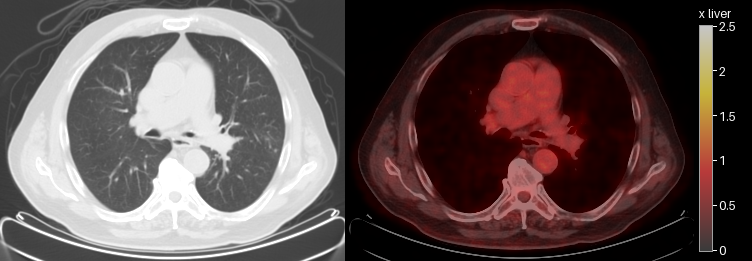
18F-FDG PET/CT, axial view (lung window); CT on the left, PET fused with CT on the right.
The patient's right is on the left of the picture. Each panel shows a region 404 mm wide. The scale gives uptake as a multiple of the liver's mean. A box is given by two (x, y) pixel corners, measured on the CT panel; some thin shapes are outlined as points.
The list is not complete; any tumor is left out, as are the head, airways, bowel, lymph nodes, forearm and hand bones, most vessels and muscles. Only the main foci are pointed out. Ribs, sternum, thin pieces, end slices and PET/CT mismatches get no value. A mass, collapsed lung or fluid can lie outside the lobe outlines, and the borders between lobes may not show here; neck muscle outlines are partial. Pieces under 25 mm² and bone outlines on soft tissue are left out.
Thoracic level.
[{"structure": "lower lobe of the left lung", "location": "(195, 146)-(277, 211)", "uptake": "about 0.2 x liver"}, {"structure": "lower lobe of the right lung", "location": "(76, 138)-(171, 211)", "uptake": "about 0.2 x liver"}, {"structure": "upper lobe of the left lung", "location": "(186, 32)-(285, 160)", "uptake": "about 0.2 x liver"}, {"structure": "upper lobe of the right lung", "location": "(67, 32)-(179, 164)", "uptake": "about 0.2 x liver"}, {"structure": "aorta", "location": "(153, 61)-(184, 94) and (183, 148)-(208, 174)", "uptake": "about 0.8 x liver"}, {"structure": "pulmonary artery", "location": "outline (193, 64) (202, 66) (209, 73) (210, 89) (205, 109) (213, 127) (230, 140) (229, 148) (224, 151) (206, 143) (196, 132) (189, 117) (169, 125) (140, 124) (141, 117) (157, 109) (180, 91) (185, 84) (187, 71)", "uptake": "about 0.8 x liver"}, {"structure": "left paraspinal muscles", "location": "(179, 212)-(206, 229)", "uptake": "about 0.3 x liver"}, {"structure": "right paraspinal muscles", "location": "(139, 211)-(170, 229)", "uptake": "about 0.4 x liver"}, {"structure": "left scapula", "location": "outline (312, 161) (315, 162) (315, 167) (304, 174) (288, 190) (280, 193) (282, 189) (296, 179) (301, 168)"}, {"structure": "right scapula", "location": "outline (37, 158) (50, 170) (54, 183) (64, 192) (72, 194) (77, 199) (64, 194) (54, 185) (48, 175) (39, 172) (36, 166)"}, {"structure": "sternum", "location": "(163, 18)-(189, 29)"}, {"structure": "vertebrae (parts of two levels)", "location": "(160, 163)-(189, 182) and outline (176, 179) (181, 184) (186, 179) (188, 181) (187, 195) (204, 216) (198, 218) (183, 208) (165, 208) (146, 218) (146, 213) (162, 196) (161, 182) (175, 185) and (170, 209)-(177, 228)"}, {"structure": "right ribs", "location": "(68, 57)-(92, 90) and (60, 125)-(67, 149) and (67, 166)-(83, 195) and outline (155, 180) (160, 194) (140, 219) (108, 220) (99, 215) (102, 213) (100, 210) (125, 214) (141, 207) (154, 192)"}, {"structure": "left ribs", "location": "(247, 44)-(270, 65) and (283, 100)-(291, 121) and (278, 145)-(290, 172) and outline (191, 185) (211, 209) (222, 214) (245, 210) (268, 191) (271, 190) (272, 194) (247, 219) (226, 220) (205, 213) (191, 196)"}]